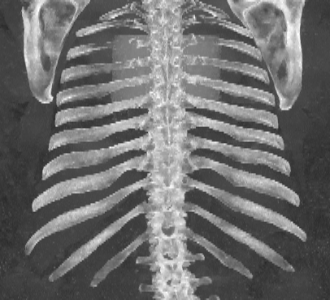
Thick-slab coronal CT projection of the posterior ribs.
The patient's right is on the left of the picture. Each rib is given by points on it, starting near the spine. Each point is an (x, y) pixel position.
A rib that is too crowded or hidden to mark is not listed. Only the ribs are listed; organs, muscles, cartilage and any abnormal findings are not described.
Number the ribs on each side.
Right 1st rib: (133, 7) (113, 13)
Right 2nd rib: (135, 24) (115, 23) (94, 28)
Right 3rd rib: (137, 43) (116, 43) (96, 47)
Right 4th rib: (138, 63) (117, 66) (96, 69)
Right 5th rib: (138, 81) (117, 84) (96, 91)
Right 6th rib: (138, 102) (117, 105) (96, 112)
Right 7th rib: (138, 122) (117, 126) (96, 134)
Right 8th rib: (138, 144) (117, 149) (96, 157)
Right 9th rib: (138, 164) (117, 171) (96, 182)
Right 10th rib: (137, 185) (116, 197) (95, 209)
Right 11th rib: (137, 210) (117, 225) (97, 240)
Right 12th rib: (139, 241) (119, 258) (101, 274)
Left 1st rib: (193, 7) (213, 10)
Left 2nd rib: (193, 20) (214, 21) (236, 27)
Left 3rd rib: (195, 39) (216, 41) (237, 45)
Left 4th rib: (196, 60) (217, 62) (238, 68)
Left 5th rib: (196, 80) (217, 84) (238, 90)
Left 6th rib: (196, 102) (217, 106) (238, 112)
Left 7th rib: (196, 119) (217, 125) (238, 133)
Left 8th rib: (197, 142) (217, 147) (238, 154)
Left 9th rib: (196, 162) (217, 166) (237, 178)
Left 10th rib: (196, 184) (216, 193) (237, 203)
Left 11th rib: (195, 208) (217, 221) (238, 234)
Left 12th rib: (197, 239) (219, 255) (241, 268)